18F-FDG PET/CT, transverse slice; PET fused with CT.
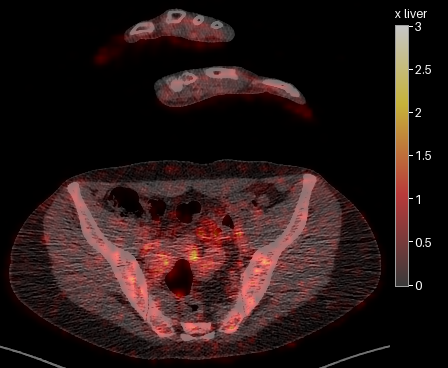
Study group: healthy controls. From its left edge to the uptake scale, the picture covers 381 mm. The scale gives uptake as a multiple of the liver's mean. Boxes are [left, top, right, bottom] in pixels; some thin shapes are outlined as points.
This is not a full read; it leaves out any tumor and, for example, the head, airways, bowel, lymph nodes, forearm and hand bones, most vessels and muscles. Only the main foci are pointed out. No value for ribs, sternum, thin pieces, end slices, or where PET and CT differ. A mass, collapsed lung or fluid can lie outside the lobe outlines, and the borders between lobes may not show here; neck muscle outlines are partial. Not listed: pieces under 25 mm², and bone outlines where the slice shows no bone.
Pelvic level.
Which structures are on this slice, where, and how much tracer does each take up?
Right iliac artery at [145, 228, 150, 238]. Left iliac vein: [237, 236, 248, 250]. Right iliac vein: [143, 239, 151, 247]. Left gluteus maximus outline 328,262 330,273 316,292 264,327 246,332 245,327 252,317 278,293 293,287: about 0.2 x liver. The right gluteus maximus is at outline 57,270 73,274 108,294 121,307 144,320 156,336 154,339 141,338 78,303 61,287, about 0.2 x liver. Left gluteus medius outline 326,197 336,202 339,211 333,249 304,272 277,286 278,273 286,260 314,232: about 0.2 x liver. The right gluteus medius is at outline 51,211 59,216 60,224 74,246 116,282 116,289 108,289 79,273 66,272 55,266 44,239 44,219, about 0.3 x liver. The left gluteus minimus is at outline 315,187 321,188 324,193 319,219 313,232 291,249 291,243 305,227 309,199, about 0.3 x liver. Right gluteus minimus outline 64,199 70,202 80,232 105,260 107,267 69,238 61,215: about 0.2 x liver. The left iliopsoas muscle is at [240, 186, 302, 247], about 0.2 x liver. The right iliopsoas muscle is at [89, 202, 145, 250], about 0.3 x liver. The left iliac bone is at outline 305,174 316,177 316,182 308,199 304,227 279,254 264,295 245,315 241,301 243,273 255,251 273,242 288,226 302,201, about 0.7 x liver. The right iliac bone is at outline 72,182 79,185 80,196 100,232 117,247 128,251 144,274 148,297 144,316 129,303 108,260 83,235 74,200 68,192 68,185, about 0.7 x liver. Sacrum [148, 294, 176, 336] and [218, 291, 244, 332] and [180, 322, 213, 339]: about 0.8 x liver.